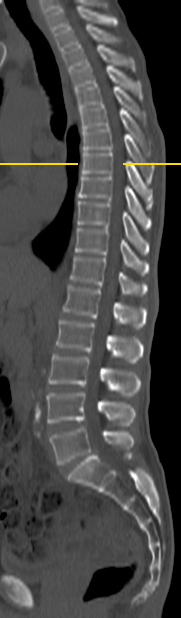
The yellow line on this side view shows where the following axial slice lies.
The slice is at T8.
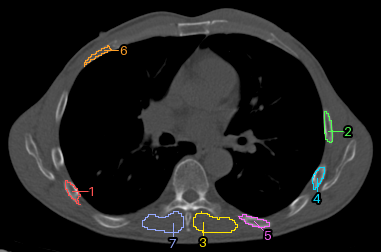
CT, axial slice, bone window.
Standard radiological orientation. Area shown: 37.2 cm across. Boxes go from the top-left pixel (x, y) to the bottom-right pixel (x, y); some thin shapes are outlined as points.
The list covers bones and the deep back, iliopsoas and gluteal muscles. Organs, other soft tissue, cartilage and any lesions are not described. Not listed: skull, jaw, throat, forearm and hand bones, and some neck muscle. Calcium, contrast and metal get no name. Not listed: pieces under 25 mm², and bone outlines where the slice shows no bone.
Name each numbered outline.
1: right 7th rib
2: left 5th rib
3: left deep back muscles
4: left 6th rib
5: left 8th rib
6: right 4th rib
7: right deep back muscles
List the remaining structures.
Part of T7: (185, 211) to (191, 226)
T8 vertebra: (159, 159) to (220, 216)
Left 4th rib: (267, 34) to (297, 56)
Left 7th rib: (287, 196) to (308, 216)
Right 5th rib: (56, 93) to (66, 121)
Right 6th rib: (51, 148) to (63, 170)
Right 8th rib: (95, 214) to (129, 227)
Sternum: (176, 21) to (211, 35)
Left scapula: outline (351, 141) (355, 142) (353, 158) (342, 167) (336, 181) (328, 188) (321, 190) (322, 185) (334, 177)
Right scapula: outline (26, 135) (29, 135) (35, 144) (42, 166) (53, 175) (54, 179) (43, 174) (35, 158) (27, 151) (25, 146)